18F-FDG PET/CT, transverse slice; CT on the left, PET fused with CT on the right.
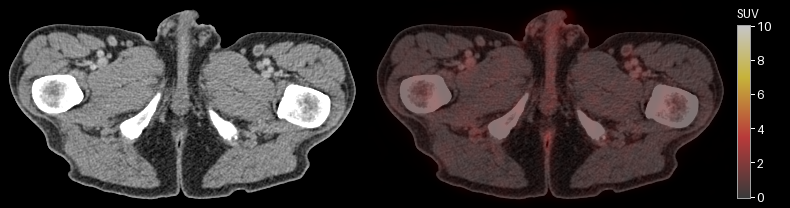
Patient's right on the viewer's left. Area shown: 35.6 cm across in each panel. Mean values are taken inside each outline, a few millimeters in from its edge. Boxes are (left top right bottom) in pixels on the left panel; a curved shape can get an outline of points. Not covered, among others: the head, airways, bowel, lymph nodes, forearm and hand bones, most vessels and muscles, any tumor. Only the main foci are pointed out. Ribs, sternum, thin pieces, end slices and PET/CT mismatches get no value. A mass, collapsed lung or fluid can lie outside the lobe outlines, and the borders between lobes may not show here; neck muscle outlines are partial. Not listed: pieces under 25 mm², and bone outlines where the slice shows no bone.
The slice passes through the pelvis.
Anatomy and uptake:
- Left gluteus maximus: (208 135 301 185); SUVmean about 0.5
- Right gluteus maximus: (62 126 154 185); SUVmean about 0.5
- Left inferior pubic (ischiopubic) ramus and ischium: (208 109 237 139)
- Right inferior pubic (ischiopubic) ramus and ischium: outline 158,93 160,97 151,117 137,137 130,139 121,131 121,124 140,113; SUVmean about 0.8
- Left femur: (277 84 330 127); SUVmean about 0.8
- Right femur: (32 74 83 113); SUVmean about 0.8